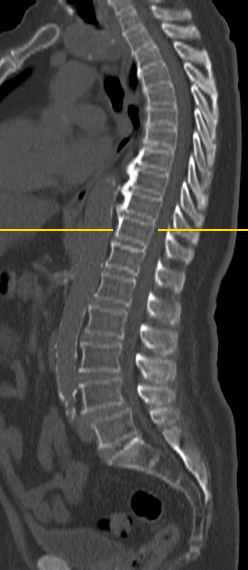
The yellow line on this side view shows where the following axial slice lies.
The line runs through the body of T11.
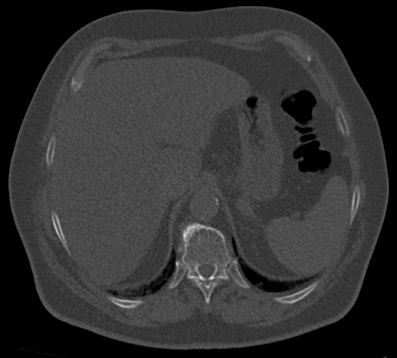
Axial CT, bone window.
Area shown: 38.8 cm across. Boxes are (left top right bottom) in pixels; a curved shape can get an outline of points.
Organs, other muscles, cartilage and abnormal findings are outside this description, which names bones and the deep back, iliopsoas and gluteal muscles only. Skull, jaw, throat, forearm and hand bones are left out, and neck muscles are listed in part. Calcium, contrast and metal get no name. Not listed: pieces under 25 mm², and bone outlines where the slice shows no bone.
Labeled structures:
Part of T10: (193 279 219 302)
T11 vertebra: (182 225 230 279)
Left deep back muscles: (213 288 268 321)
Right deep back muscles: (136 288 199 322)
Right ribs: (48 137 55 166) and (52 213 69 253) and (168 263 185 287) and (110 295 142 307)
Left ribs: (337 110 347 137) and (348 188 358 222) and (228 260 247 285) and (276 277 322 302)